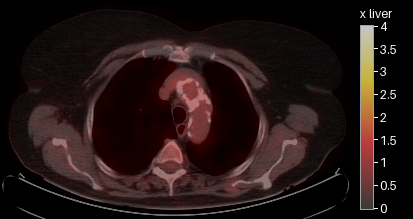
[18F]FDG PET/CT, axial view; PET fused with CT.
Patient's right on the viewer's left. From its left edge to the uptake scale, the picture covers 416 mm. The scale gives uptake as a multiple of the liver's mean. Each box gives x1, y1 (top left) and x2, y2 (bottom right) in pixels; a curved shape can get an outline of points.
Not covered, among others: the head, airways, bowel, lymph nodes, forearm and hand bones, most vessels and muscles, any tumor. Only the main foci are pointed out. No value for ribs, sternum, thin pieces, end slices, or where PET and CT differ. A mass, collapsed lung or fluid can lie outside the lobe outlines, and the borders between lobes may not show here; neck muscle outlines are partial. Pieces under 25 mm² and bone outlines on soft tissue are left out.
Chest.
Left upper lobe, x1=187 y1=64 x2=257 y2=175, mean uptake 0.2 times the liver's. Right upper lobe x1=93 y1=59 x2=175 y2=173: mean uptake 0.2 times the liver's. Aorta, x1=189 y1=108 x2=209 y2=141 and x1=180 y1=79 x2=197 y2=98, mean uptake 0.7 times the liver's. The left deep back muscles are at x1=175 y1=176 x2=200 y2=190, mean uptake 0.3 times the liver's. Right deep back muscles, x1=138 y1=177 x2=166 y2=191, mean uptake 0.3 times the liver's. Left scapula at outline 285,140 296,140 296,143 287,144 284,147 280,160 269,173 269,186 265,187 261,181 234,184 238,180 254,180 265,173 280,157. Right scapula at outline 55,138 65,141 72,163 81,171 87,173 99,186 98,188 93,186 88,176 79,173 72,166 69,166 63,146 53,143. Sternum at x1=169 y1=46 x2=188 y2=62. The vertebra is at x1=157 y1=142 x2=182 y2=163 and outline 180,169 183,169 185,173 172,182 170,194 168,181 154,173 154,171 174,174, mean uptake 0.8 times the liver's. Right ribs at x1=129 y1=50 x2=144 y2=60 and x1=87 y1=105 x2=92 y2=138 and x1=96 y1=158 x2=115 y2=176. Left ribs at x1=212 y1=54 x2=250 y2=95 and x1=257 y1=119 x2=263 y2=144 and x1=230 y1=159 x2=250 y2=176.